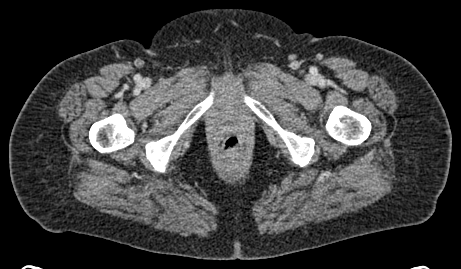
CT, axial slice, soft-tissue window.
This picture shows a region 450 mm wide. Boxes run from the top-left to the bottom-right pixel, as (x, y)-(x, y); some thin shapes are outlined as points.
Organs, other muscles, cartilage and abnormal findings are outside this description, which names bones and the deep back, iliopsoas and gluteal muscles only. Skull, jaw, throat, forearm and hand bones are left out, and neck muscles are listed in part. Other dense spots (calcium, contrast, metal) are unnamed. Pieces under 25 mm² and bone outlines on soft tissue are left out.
Pelvic level.
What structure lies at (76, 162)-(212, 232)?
Right gluteus maximus.
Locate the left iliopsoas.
At (327, 92)-(343, 107).
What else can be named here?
Right femur: (89, 114)-(133, 152)
Left inferior pubic (ischiopubic) ramus and ischium: outline (244, 94) (263, 104) (284, 131) (313, 140) (315, 145) (309, 163) (300, 166) (294, 162) (284, 141) (244, 102)
Left gluteus maximus: (258, 153)-(389, 232)
Right inferior pubic (ischiopubic) ramus and ischium: outline (208, 95) (212, 95) (212, 102) (175, 141) (163, 171) (153, 168) (145, 146) (177, 131) (188, 112)
Left femur: (325, 106)-(370, 144)
Right iliopsoas: (116, 104)-(125, 112)